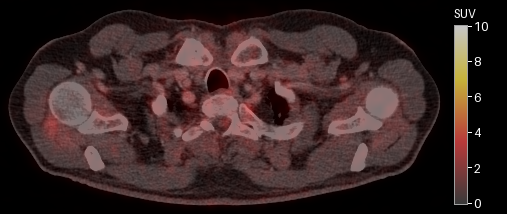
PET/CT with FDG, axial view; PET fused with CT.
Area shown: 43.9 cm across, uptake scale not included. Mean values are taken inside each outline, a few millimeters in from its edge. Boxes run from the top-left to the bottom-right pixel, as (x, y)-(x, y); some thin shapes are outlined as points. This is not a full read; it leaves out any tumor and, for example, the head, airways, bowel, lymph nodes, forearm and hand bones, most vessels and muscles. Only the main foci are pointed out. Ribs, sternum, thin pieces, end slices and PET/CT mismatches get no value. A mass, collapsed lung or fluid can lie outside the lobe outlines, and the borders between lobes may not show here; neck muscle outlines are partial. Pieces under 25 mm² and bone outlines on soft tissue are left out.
The slice passes through the thoracic inlet.
Left upper lobe at (269, 93)-(286, 123). Left thyroid lobe: (227, 67)-(243, 81). The right thyroid lobe is at (195, 72)-(203, 83). Left deep back muscles (226, 137)-(259, 166): SUVmean 0.8. The right deep back muscles are at (187, 136)-(216, 163), SUVmean 1.0. Left clavicle (232, 38)-(268, 65): SUVmean 1.2. The right clavicle is at (174, 39)-(212, 65), SUVmean 1.0. Left humerus (363, 85)-(398, 121): SUVmean 0.7. The right humerus is at (49, 81)-(92, 127), SUVmean 0.5. Left scapula (329, 105)-(383, 137) and (351, 141)-(367, 170): SUVmean 0.9. Right scapula (75, 110)-(127, 134) and (84, 146)-(103, 170): SUVmean 0.9. Vertebrae (parts of two levels), (201, 94)-(237, 116) and (224, 114)-(257, 139) and (201, 120)-(213, 129) and (183, 127)-(200, 139), SUVmean 1.4. Right ribs at (152, 97)-(166, 115) and (174, 128)-(184, 135). Left ribs: (275, 84)-(294, 101) and outline (244, 106) (259, 122) (269, 127) (286, 127) (300, 122) (302, 127) (289, 138) (259, 134) (242, 114).